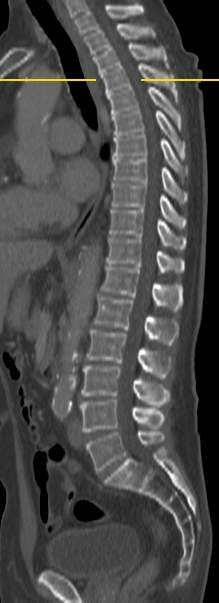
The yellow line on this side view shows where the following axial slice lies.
The line crosses the T4 vertebral body.
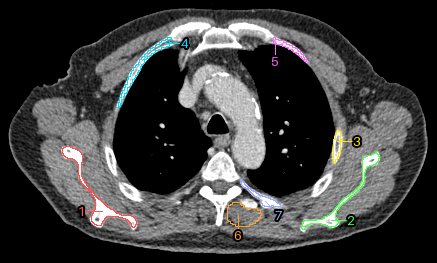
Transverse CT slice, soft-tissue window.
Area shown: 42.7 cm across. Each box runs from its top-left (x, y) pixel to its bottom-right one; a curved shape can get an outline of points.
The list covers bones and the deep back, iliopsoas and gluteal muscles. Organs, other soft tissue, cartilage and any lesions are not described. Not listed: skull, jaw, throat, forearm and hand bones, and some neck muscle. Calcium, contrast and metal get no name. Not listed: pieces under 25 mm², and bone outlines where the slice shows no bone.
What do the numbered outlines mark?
1: right scapula
2: left scapula
3: left rib 3
4: right rib 2
5: left rib 2
6: left paraspinal muscles
7: left rib 5
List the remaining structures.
T4: (202, 151) to (237, 181) and outline (201, 190) (211, 191) (218, 196) (238, 190) (240, 193) (226, 202) (221, 214) (221, 223) (216, 224) (218, 208) (206, 196) (201, 195) (199, 192)
Part of T5: (242, 199) to (255, 207) and (228, 187) to (238, 192) and (202, 187) to (211, 190)
Left rib 4: (312, 174) to (331, 196)
Right rib 3: (105, 148) to (115, 175)
Right rib 4: (119, 184) to (141, 201)
Sternum: (194, 25) to (241, 52)
Right paraspinal muscles: (178, 199) to (215, 224)